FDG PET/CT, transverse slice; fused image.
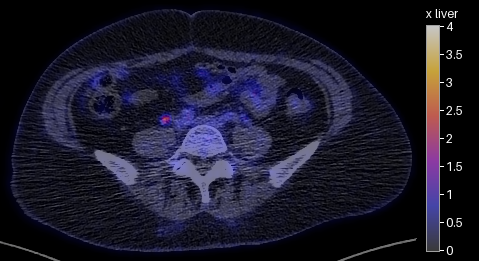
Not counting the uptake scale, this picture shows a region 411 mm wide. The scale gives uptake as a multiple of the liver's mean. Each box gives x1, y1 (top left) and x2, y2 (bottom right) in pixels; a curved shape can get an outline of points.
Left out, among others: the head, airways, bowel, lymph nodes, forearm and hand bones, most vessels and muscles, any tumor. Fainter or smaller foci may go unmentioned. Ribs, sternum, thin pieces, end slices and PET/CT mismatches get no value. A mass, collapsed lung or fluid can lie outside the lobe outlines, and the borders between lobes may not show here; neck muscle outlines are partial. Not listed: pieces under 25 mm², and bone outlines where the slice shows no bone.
Level of the iliac crests.
| Structure | Location | Uptake |
|---|---|---|
| left iliac artery | x1=221 y1=112 x2=237 y2=121 | - |
| right iliac artery | x1=180 y1=108 x2=193 y2=119 | - |
| left iliac vein | x1=194 y1=116 x2=223 y2=128 | - |
| right common iliac vein | x1=172 y1=117 x2=188 y2=130 | - |
| left paraspinal muscles | x1=212 y1=180 x2=268 y2=218 | about 0.2 x liver |
| right paraspinal muscles | x1=135 y1=172 x2=199 y2=218 | about 0.2 x liver |
| left psoas muscle | x1=232 y1=126 x2=268 y2=156 | about 0.3 x liver |
| right psoas muscle | x1=134 y1=128 x2=176 y2=156 | about 0.3 x liver |
| left iliac bone | outline 312,142 319,142 310,158 277,187 269,182 275,165 | about 0.3 x liver |
| right iliac bone | x1=95 y1=151 x2=136 y2=184 | about 0.3 x liver |
| vertebra | x1=163 y1=125 x2=226 y2=164 and outline 187,162 200,176 205,176 217,163 230,176 212,179 206,186 208,201 203,201 200,186 190,176 177,173 | about 0.6 x liver |